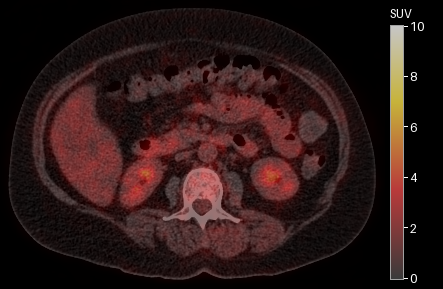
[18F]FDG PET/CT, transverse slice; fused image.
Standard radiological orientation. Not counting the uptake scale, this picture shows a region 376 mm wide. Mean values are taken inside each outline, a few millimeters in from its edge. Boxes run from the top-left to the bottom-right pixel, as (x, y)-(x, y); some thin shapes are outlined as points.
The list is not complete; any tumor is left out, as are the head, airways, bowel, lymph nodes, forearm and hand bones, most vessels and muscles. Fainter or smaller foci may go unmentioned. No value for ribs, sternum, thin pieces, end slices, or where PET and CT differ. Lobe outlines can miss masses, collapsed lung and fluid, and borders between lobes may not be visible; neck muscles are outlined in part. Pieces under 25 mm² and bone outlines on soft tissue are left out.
The slice passes through the abdomen.
Structures:
Left kidney: (250, 157)-(299, 199); SUVmean about 2.2, above the liver
Right kidney: (119, 158)-(162, 205); SUVmean about 2.8, above the liver
Liver: (50, 84)-(121, 205); SUVmean about 1.8
Pancreas: (164, 129)-(195, 148); SUVmean about 1.7, similar to the liver
Aorta: (198, 143)-(217, 162); SUVmean about 1.5, below the liver
Inferior vena cava: (176, 152)-(188, 159)
Left deep back muscles: (207, 218)-(278, 254); SUVmean about 1.2
Right deep back muscles: (132, 221)-(198, 253); SUVmean about 0.8
Left psoas: (224, 172)-(242, 205); SUVmean about 0.8
Right psoas: (166, 177)-(178, 203)
Vertebra: outline (193, 169) (209, 169) (217, 175) (222, 184) (220, 208) (238, 220) (209, 217) (201, 227) (194, 216) (163, 219) (184, 207) (184, 181); SUVmean about 2.1
On PET there is increased uptake at (267, 171)-(277, 181), in or next to the left kidney (peak SUV 4.6 in this picture). Increased uptake in or close to the right kidney lies at (140, 170)-(150, 178); peak SUV 5.1 in this picture.